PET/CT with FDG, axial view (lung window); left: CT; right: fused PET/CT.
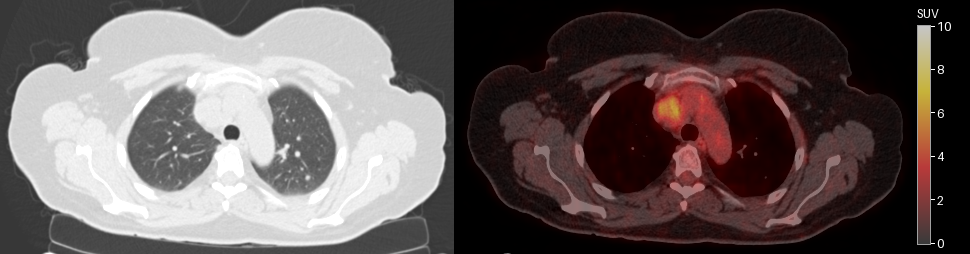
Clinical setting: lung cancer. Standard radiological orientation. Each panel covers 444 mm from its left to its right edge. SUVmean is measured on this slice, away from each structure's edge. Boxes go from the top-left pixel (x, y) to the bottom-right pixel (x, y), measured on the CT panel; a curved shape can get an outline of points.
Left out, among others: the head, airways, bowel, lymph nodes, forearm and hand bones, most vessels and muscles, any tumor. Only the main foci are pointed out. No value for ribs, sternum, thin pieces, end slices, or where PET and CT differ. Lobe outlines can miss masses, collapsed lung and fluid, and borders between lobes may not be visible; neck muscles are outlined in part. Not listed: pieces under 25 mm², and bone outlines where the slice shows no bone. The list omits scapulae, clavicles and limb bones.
Chest.
Left upper lobe, (252, 85) to (336, 195), SUVmean 0.8. The right upper lobe is at (127, 85) to (220, 192), SUVmean 0.7. The aorta is at (232, 96) to (272, 161), SUVmean 2.7. The left deep back muscles are at (232, 191) to (263, 215), SUVmean 1.1. Right deep back muscles (190, 189) to (222, 212): SUVmean 1.1. The sternum is at (206, 66) to (261, 87). Vertebra (215, 146) to (243, 176) and (212, 183) to (245, 196): SUVmean 2.1. The right ribs are at (186, 76) to (194, 87) and (133, 94) to (151, 116) and (118, 145) to (125, 167) and (135, 185) to (157, 198). Left ribs: (315, 94) to (331, 118) and (337, 149) to (345, 170) and (309, 189) to (326, 202) and (262, 191) to (278, 203).
A focus of increased uptake lies in the chest, right of the midline, at (200, 96) to (224, 121); peak SUV 6.6 in this picture.